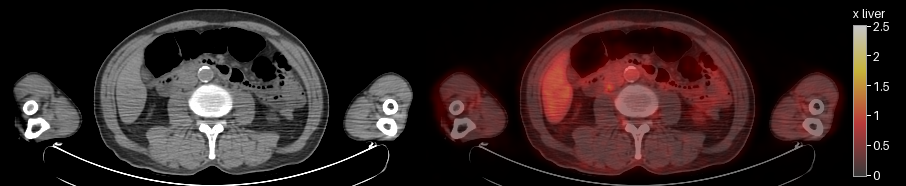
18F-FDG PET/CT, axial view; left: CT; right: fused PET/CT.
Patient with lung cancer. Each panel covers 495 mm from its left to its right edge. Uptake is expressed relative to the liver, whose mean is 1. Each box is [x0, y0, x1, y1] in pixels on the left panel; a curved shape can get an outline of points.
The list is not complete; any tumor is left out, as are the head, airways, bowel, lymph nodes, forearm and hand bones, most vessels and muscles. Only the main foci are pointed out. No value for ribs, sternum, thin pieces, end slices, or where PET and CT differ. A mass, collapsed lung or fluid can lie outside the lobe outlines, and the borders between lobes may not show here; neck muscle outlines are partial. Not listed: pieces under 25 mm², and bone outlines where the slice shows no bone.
The slice passes through the abdomen.
Liver, [117, 51, 146, 122], here 1.0 times the whole liver's mean. The aorta is at [197, 67, 213, 81]. Inferior vena cava: [182, 74, 196, 87]. Left deep back muscles [218, 132, 267, 166]: mean uptake 0.3 times the liver's. Right deep back muscles [152, 132, 206, 167]: mean uptake 0.3 times the liver's. Left psoas [233, 90, 253, 123]: mean uptake 0.2 times the liver's. Right psoas, [168, 92, 187, 124], mean uptake 0.3 times the liver's. Vertebra: [189, 86, 231, 116] and outline 201,125 211,129 216,125 222,127 222,130 217,133 214,139 213,158 209,157 209,139 206,133 200,130.